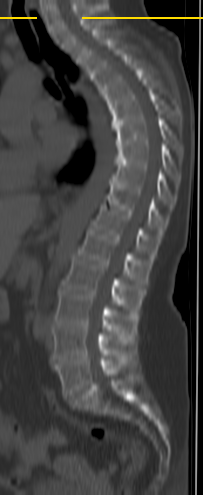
Sagittal CT along the spine; the yellow line, broken over the vertebra, marks the level of the next picture.
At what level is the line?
The line crosses the T1 vertebral body.
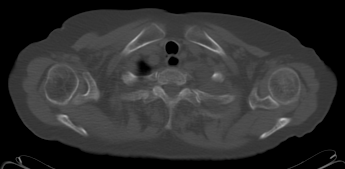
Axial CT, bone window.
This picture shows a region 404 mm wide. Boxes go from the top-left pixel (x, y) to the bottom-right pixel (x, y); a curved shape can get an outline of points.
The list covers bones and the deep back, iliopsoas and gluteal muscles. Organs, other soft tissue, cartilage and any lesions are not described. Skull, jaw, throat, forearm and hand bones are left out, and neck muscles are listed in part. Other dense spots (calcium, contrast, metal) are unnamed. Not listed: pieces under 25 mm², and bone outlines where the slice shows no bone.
T1 vertebra at (157, 69) to (185, 84) and outline (154, 87) (159, 87) (170, 98) (174, 98) (179, 93) (183, 94) (183, 98) (174, 105) (170, 114) (165, 102) (154, 94). Part of T2 at (180, 88) to (199, 104) and (143, 91) to (156, 102) and (166, 120) to (170, 128). The left 1st rib is at (211, 73) to (222, 82). The left 2nd rib is at (193, 89) to (232, 103). The right 1st rib is at (123, 72) to (138, 84) and (146, 72) to (157, 80). Right 2nd rib at (123, 86) to (151, 99). Left clavicle: outline (190, 30) (198, 35) (207, 35) (223, 50) (225, 57) (223, 58) (191, 40). The right clavicle is at (122, 26) to (162, 56). Left humerus at (267, 67) to (300, 105). The right humerus is at (44, 64) to (78, 104). The left scapula is at (249, 87) to (278, 108) and (262, 117) to (291, 136). Right scapula: (71, 74) to (99, 104) and (56, 113) to (85, 133). Left deep back muscles: (175, 105) to (194, 129). The right deep back muscles are at (143, 101) to (165, 126).